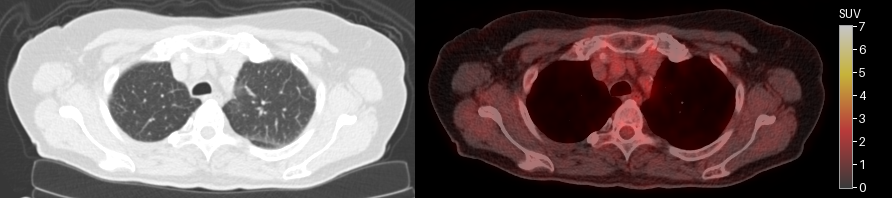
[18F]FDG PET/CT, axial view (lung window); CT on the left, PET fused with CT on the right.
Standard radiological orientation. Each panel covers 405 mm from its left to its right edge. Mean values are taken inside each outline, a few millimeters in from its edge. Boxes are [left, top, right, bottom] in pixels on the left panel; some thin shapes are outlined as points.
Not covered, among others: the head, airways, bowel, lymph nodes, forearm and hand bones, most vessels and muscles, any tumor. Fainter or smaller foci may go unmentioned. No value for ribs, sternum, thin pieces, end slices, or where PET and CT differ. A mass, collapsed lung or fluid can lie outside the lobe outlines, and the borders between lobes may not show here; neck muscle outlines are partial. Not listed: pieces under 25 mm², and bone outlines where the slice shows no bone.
The slice passes through the chest.
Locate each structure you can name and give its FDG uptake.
The lower lobe of the left lung is at [260, 145, 278, 147]. Upper lobe of the left lung [222, 59, 315, 146]: mean SUV 0.6. Upper lobe of the right lung, [109, 62, 201, 141], mean SUV 0.5. The left paraspinal muscles are at [212, 147, 244, 169], mean SUV 1.0. The right paraspinal muscles are at [169, 145, 202, 166], mean SUV 0.9. Right clavicle at [181, 52, 187, 59]. The left scapula is at outline 343,114 354,116 354,122 341,126 331,144 307,163 308,173 285,177 284,172 288,168 301,163 329,142 336,122, mean SUV 1.1. Right scapula, outline 64,106 76,108 89,134 105,148 127,156 134,168 102,167 105,153 75,120 60,114, mean SUV 1.1. Sternum at [178, 31, 238, 52]. Vertebra, outline 208,101 215,102 221,110 222,132 236,141 236,146 219,144 208,158 198,144 174,146 179,135 191,132 197,111, mean SUV 1.5. Right ribs at [140, 41, 170, 60] and [105, 68, 118, 92] and [100, 101, 121, 138] and [186, 120, 191, 127] and [168, 132, 178, 142]. The left ribs are at [246, 38, 271, 61] and [291, 54, 307, 73] and [317, 84, 324, 112] and outline 311,131 312,134 299,149 276,160 266,160 250,151 250,147 268,151 279,150.